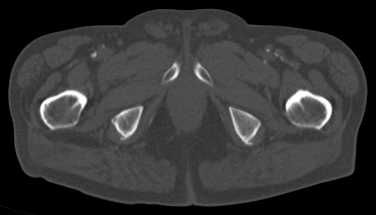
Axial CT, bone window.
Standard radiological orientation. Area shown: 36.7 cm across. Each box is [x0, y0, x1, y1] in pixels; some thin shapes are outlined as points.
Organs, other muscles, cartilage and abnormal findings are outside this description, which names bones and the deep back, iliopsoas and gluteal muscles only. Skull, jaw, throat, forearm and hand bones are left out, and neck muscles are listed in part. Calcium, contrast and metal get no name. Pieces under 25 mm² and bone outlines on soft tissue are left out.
Pelvis.
Structures:
- Left ischium: [229, 107, 260, 144]
- Left pubis: [193, 62, 212, 87]
- Right ischium: [112, 105, 142, 140]
- Right pubis: [161, 62, 179, 84]
- Left femur: [285, 89, 332, 130]
- Right femur: [39, 89, 87, 130]
- Left gluteus maximus: [203, 141, 336, 189]
- Right gluteus maximus: [30, 136, 171, 190]
- Left iliopsoas muscle: [286, 70, 303, 89]
- Right iliopsoas muscle: [69, 64, 88, 86]